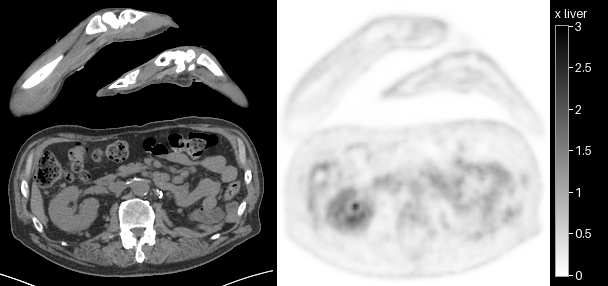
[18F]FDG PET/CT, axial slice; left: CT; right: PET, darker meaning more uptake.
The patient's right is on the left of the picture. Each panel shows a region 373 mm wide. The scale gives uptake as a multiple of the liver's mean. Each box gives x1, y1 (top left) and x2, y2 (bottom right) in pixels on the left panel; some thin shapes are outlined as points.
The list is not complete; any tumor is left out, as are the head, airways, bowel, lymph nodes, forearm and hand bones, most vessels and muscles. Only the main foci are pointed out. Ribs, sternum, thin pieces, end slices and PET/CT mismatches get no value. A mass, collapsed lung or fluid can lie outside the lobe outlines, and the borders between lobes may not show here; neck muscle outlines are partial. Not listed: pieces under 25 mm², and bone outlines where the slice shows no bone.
The slice passes through the abdomen.
Right kidney, x1=50 y1=186 x2=98 y2=232, mean uptake 1.2 times the liver's. The liver is at x1=30 y1=181 x2=47 y2=227, mean uptake on this slice 0.8 times the whole liver's mean. Pancreas, x1=117 y1=162 x2=142 y2=176, mean uptake 0.4 times the liver's. The spleen is at x1=193 y1=222 x2=223 y2=232. Aorta, x1=131 y1=179 x2=148 y2=196, mean uptake 0.8 times the liver's. The inferior vena cava is at x1=109 y1=182 x2=124 y2=192, mean uptake 0.7 times the liver's. Left deep back muscles x1=146 y1=237 x2=200 y2=262: mean uptake 0.2 times the liver's. The right deep back muscles are at x1=77 y1=241 x2=133 y2=265, mean uptake 0.2 times the liver's. The left psoas is at x1=155 y1=204 x2=166 y2=225. The right psoas is at x1=110 y1=206 x2=118 y2=231. The vertebrae (parts of two levels) are at x1=119 y1=199 x2=155 y2=248 and x1=136 y1=235 x2=148 y2=261 and x1=127 y1=236 x2=135 y2=247, mean uptake 0.6 times the liver's. Right ribs at x1=21 y1=181 x2=25 y2=195 and x1=33 y1=217 x2=41 y2=231. The left ribs are at x1=245 y1=171 x2=250 y2=182 and x1=238 y1=202 x2=245 y2=214 and x1=212 y1=234 x2=218 y2=238.